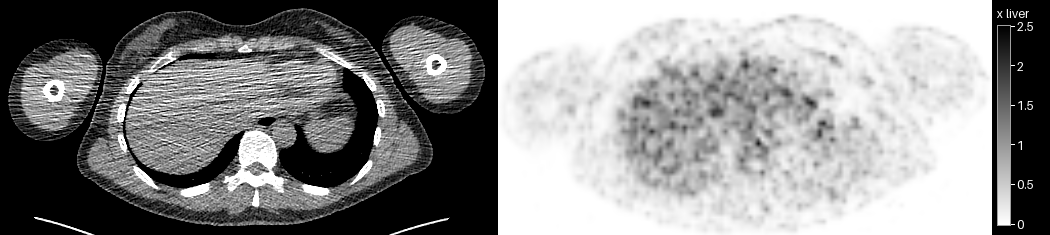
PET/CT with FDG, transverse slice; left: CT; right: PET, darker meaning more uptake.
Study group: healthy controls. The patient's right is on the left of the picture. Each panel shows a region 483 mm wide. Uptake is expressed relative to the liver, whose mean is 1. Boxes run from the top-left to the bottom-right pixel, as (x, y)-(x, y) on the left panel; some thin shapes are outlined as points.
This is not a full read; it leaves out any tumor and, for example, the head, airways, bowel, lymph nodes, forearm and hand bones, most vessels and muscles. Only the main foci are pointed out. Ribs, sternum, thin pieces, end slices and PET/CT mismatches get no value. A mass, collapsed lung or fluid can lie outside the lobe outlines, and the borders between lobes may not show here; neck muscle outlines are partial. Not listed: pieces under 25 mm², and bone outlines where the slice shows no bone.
Level of the lung bases and upper abdomen.
[{"structure": "liver", "location": "(127, 60)-(267, 170)", "uptake": "mean uptake on this slice 1.0 times the whole liver's mean"}, {"structure": "left lower lobe", "location": "(281, 94)-(378, 187)", "uptake": "mean uptake 0.4 times the liver's"}, {"structure": "right lower lobe", "location": "outline (242, 131) (237, 151) (229, 164) (212, 179) (186, 188) (170, 187) (153, 179) (139, 167) (127, 145) (149, 168) (183, 174) (203, 168) (233, 135)", "uptake": "mean uptake 0.6 times the liver's"}, {"structure": "right middle lobe", "location": "(179, 52)-(218, 59)"}, {"structure": "left upper lobe", "location": "(344, 69)-(372, 96)"}, {"structure": "spleen", "location": "(313, 118)-(341, 140)", "uptake": "mean uptake 1.2 times the liver's"}, {"structure": "myocardium", "location": "(307, 64)-(336, 99)"}, {"structure": "right ventricle", "location": "(275, 61)-(313, 88)", "uptake": "mean uptake 0.6 times the liver's"}, {"structure": "aorta", "location": "(273, 125)-(297, 148)", "uptake": "mean uptake 0.5 times the liver's"}, {"structure": "inferior vena cava", "location": "(230, 114)-(249, 130)"}, {"structure": "left deep back muscles", "location": "(261, 187)-(313, 209)", "uptake": "mean uptake 0.3 times the liver's"}, {"structure": "right deep back muscles", "location": "(201, 186)-(251, 208)", "uptake": "mean uptake 0.3 times the liver's"}, {"structure": "left humerus", "location": "(426, 54)-(446, 75)", "uptake": "mean uptake 0.2 times the liver's"}, {"structure": "right humerus", "location": "(43, 80)-(64, 101)", "uptake": "mean uptake 0.3 times the liver's"}, {"structure": "vertebrae (parts of two levels)", "location": "(238, 132)-(276, 166) and (227, 170)-(282, 191) and (254, 192)-(257, 205)", "uptake": "mean uptake 1.0 times the liver's"}, {"structure": "right ribs", "location": "(150, 52)-(174, 71) and (127, 78)-(137, 92) and (118, 104)-(125, 122) and (118, 135)-(125, 151) and (133, 167)-(157, 188) and (181, 184)-(208, 196)"}, {"structure": "left ribs", "location": "(320, 49)-(348, 66) and (363, 75)-(374, 89) and (377, 100)-(383, 115) and (374, 129)-(380, 143) and (352, 161)-(371, 183) and (302, 185)-(328, 194)"}]